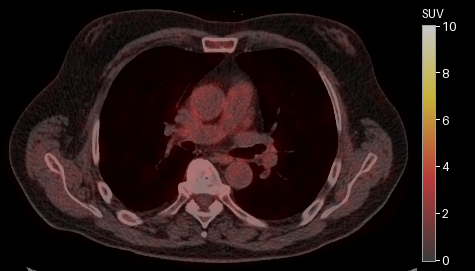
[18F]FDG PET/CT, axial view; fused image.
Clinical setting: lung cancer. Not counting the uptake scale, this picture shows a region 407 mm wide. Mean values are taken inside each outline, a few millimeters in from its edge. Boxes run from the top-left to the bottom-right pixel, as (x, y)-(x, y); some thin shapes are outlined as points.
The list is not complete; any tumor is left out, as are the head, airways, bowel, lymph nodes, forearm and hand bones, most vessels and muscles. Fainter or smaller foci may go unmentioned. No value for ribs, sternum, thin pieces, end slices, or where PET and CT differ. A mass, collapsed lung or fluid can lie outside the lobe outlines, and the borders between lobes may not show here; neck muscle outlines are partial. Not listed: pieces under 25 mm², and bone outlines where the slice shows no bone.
The slice passes through the chest.
| Structure | Location | Uptake |
|---|---|---|
| left lower lobe | (236, 163)-(323, 219) | SUVmean 0.5 |
| right lower lobe | (99, 130)-(192, 209) | SUVmean 0.5 |
| left upper lobe | (239, 49)-(337, 182) | SUVmean 0.4 |
| right upper lobe | (101, 47)-(221, 140) | SUVmean 0.4 |
| aorta | (190, 84)-(223, 119) and (224, 160)-(252, 188) | SUVmean 1.4 |
| pulmonary artery | outline (239, 81) (249, 84) (250, 99) (237, 128) (209, 143) (196, 142) (179, 134) (184, 127) (218, 121) (228, 89) and (265, 153)-(277, 165) | SUVmean 1.5 |
| left deep back muscles | (210, 217)-(250, 242) | SUVmean 0.6 |
| right deep back muscles | (164, 215)-(198, 240) | SUVmean 0.7 |
| left scapula | outline (370, 153) (376, 156) (374, 163) (355, 179) (346, 200) (326, 216) (322, 216) (327, 209) (343, 200) (348, 185) | - |
| right scapula | outline (48, 153) (62, 167) (67, 190) (82, 203) (97, 209) (100, 215) (96, 215) (68, 194) (61, 175) (51, 170) (45, 161) (45, 155) | - |
| sternum | (202, 37)-(237, 51) | - |
| vertebrae (parts of two levels) | (184, 161)-(223, 196) and (187, 201)-(197, 208) and (210, 201)-(221, 208) and (185, 206)-(221, 226) | - |
| right ribs | (93, 121)-(98, 165) and (99, 183)-(110, 202) and (164, 186)-(186, 213) and (118, 210)-(141, 225) | - |
| left ribs | (319, 72)-(340, 132) and (328, 161)-(340, 186) and outline (228, 188) (229, 197) (233, 203) (263, 225) (258, 226) (246, 222) (223, 203) (222, 196) and (299, 200)-(321, 225) | - |